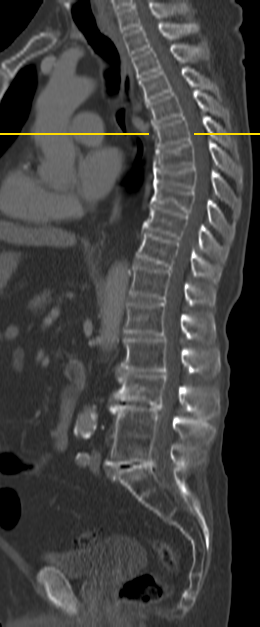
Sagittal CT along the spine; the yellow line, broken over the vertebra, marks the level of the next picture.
Level: T6.
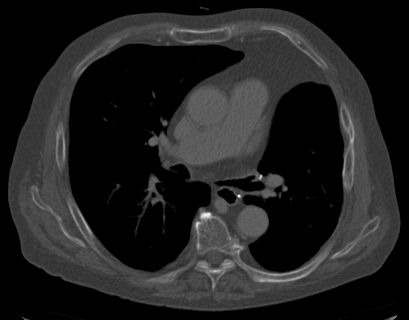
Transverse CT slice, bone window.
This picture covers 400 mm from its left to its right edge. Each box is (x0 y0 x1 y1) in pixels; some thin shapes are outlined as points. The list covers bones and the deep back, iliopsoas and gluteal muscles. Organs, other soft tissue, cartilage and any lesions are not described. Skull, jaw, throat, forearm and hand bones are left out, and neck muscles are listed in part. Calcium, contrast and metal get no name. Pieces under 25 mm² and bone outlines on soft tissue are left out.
| Structure | Location |
|---|---|
| T6 vertebra | (196 215 233 254) and outline 197,262 210,268 224,267 233,262 235,266 229,271 225,271 213,287 210,276 194,267 |
| part of T7 | (222 259 232 264) |
| left 4th rib | outline 293,33 297,34 317,54 326,64 326,69 319,66 306,52 290,40 |
| left 5th rib | (341 104 353 135) |
| left 6th rib | (342 145 353 190) |
| left 7th rib | outline 241,247 240,259 267,273 295,272 315,261 325,250 327,252 303,277 261,282 254,280 234,261 233,256 |
| right 4th rib | (73 51 104 77) |
| right 5th rib | (56 127 64 170) |
| right 6th rib | outline 70,201 83,216 92,233 95,242 93,244 104,257 94,251 80,232 68,206 |
| right 7th rib | (148 268 185 282) |
| sternum | (173 26 230 42) |
| left scapula | outline 376,217 378,224 373,231 361,238 346,253 332,256 353,241 365,225 |
| right scapula | outline 33,187 37,189 39,199 60,217 66,231 79,239 83,245 67,237 56,218 35,203 32,198 |
| left deep back muscles | (221 273 256 292) |
| right deep back muscles | (176 273 207 291) |